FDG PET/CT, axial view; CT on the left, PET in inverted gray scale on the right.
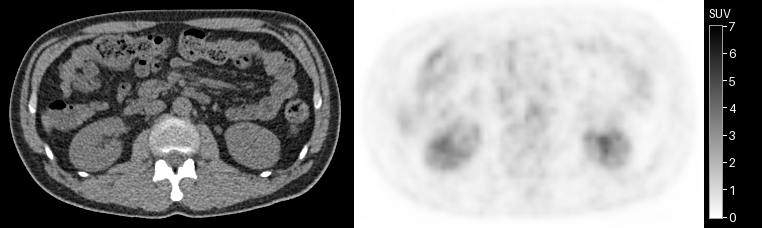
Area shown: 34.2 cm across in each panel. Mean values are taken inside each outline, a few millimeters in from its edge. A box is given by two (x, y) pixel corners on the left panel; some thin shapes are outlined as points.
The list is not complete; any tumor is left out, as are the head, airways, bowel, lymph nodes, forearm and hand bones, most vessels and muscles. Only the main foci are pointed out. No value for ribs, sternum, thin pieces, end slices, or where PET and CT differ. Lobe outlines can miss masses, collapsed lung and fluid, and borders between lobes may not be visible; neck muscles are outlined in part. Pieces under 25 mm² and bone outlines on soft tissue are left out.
Abdominal level.
Structures:
- Left kidney: (225, 123)-(279, 168); SUVmean about 2.5
- Right kidney: (69, 118)-(122, 169); SUVmean about 2.6
- Liver: (43, 115)-(50, 131)
- Pancreas: (138, 80)-(168, 97); SUVmean about 1.4
- Aorta: (172, 96)-(191, 114); SUVmean about 1.9
- Inferior vena cava: (145, 100)-(165, 114); SUVmean about 1.2
- Left deep back muscles: (185, 170)-(261, 206); SUVmean about 0.5
- Right deep back muscles: (80, 173)-(168, 209); SUVmean about 0.5
- Left psoas: (200, 126)-(217, 159); SUVmean about 0.6
- Right psoas: (132, 132)-(147, 160); SUVmean about 0.5
- Vertebrae (parts of two levels): (162, 148)-(188, 151) and (153, 160)-(163, 180) and (186, 160)-(195, 177) and outline (164, 166) (171, 171) (173, 177) (177, 177) (179, 169) (184, 166) (188, 169) (189, 176) (177, 178) (180, 199) (175, 200) (170, 197) (173, 184) (168, 177) (161, 177)
- Right ribs: (46, 146)-(51, 157) and (78, 172)-(87, 176)
- Left ribs: (300, 146)-(307, 157) and (262, 172)-(270, 176)
On PET there is increased uptake at (247, 138)-(253, 144), in or next to the left kidney (peak SUV 4.2 in this picture).